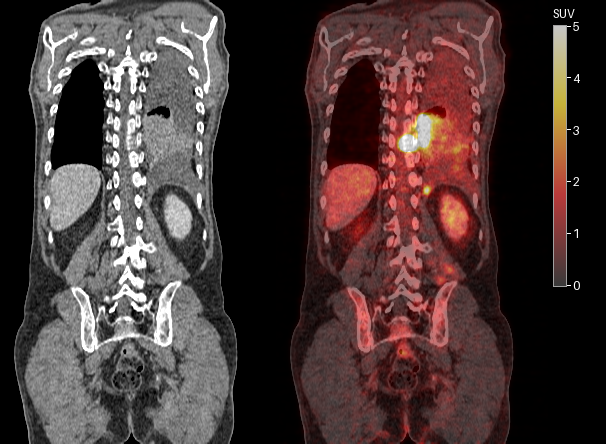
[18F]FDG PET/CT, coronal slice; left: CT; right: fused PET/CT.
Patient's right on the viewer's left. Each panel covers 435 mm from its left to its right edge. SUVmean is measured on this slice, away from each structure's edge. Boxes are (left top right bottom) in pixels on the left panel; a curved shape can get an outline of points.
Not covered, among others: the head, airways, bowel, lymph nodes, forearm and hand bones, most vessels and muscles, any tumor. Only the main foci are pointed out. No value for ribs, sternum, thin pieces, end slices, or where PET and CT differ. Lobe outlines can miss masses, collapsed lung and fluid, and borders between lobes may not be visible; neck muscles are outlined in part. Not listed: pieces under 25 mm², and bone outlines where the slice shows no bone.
The plane lies in the back part of the trunk.
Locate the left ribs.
Outline 158,37 165,37 172,43 182,45 190,52 191,59 187,53 179,50 175,46 157,42 156,39 and (149 52 156 61) and (188 66 196 78) and (141 67 147 76) and (139 82 144 91) and (195 86 201 96) and (136 97 141 110) and (196 103 203 113) and (135 114 139 126) and (197 122 203 134) and (136 133 140 143) and (196 141 201 153) and (139 154 143 162) and (196 165 201 177) and (141 178 144 184) and (197 193 199 207) and (202 230 205 237).
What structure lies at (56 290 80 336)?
Right gluteus medius, SUVmean 0.4.
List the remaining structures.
Right ilium: (72 287 94 351); SUVmean 1.4
Left kidney: (164 195 190 237); SUVmean 2.3
Left psoas: (146 206 161 241); SUVmean 0.4
Left gluteus medius: (172 287 199 342); SUVmean 0.4
Right gluteus maximus: (28 318 107 443); SUVmean 0.3
Right scapula: outline 47,26 53,41 60,41 75,32 74,38 63,40 53,49 53,61 49,71 49,89 48,69 52,56 50,49 45,46 43,40 43,34; SUVmean 0.5
Left lower lobe: (147 107 168 117)
Liver: (50 163 99 229); SUVmean 1.8
Left scapula: outline 213,17 216,17 215,25 206,41 209,83 205,93 203,86 207,80 207,67 204,61 202,41 199,38 186,35 181,26 182,24 186,30 191,30 199,36 203,36 208,31
Left deep back muscles: (131 24 151 59) and (141 274 160 280); SUVmean 0.7
Left gluteus maximus: (152 322 226 443); SUVmean 0.3
Left ilium: (155 281 179 346); SUVmean 1.2
Right deep back muscles: (90 245 119 297) and (105 26 125 65); SUVmean 0.5
Sacrum: (94 300 155 347) and (109 302 117 312); SUVmean 0.8
Right lower lobe: (52 66 103 168); SUVmean 0.4
Vertebrae (parts of 15 levels): (126 32 130 38) and (125 47 129 55) and (108 51 113 57) and (141 51 147 63) and (120 58 135 66) and (108 67 123 80) and (128 69 140 78) and (112 79 119 91) and (130 79 137 93) and (115 99 119 110) and (129 101 135 115) and (114 118 119 130) and (127 120 133 134) and (112 135 118 145) and (126 137 135 147) and (112 152 118 166) and (129 152 137 166) and (112 170 118 186) and (133 172 140 184) and (113 195 119 209) and (134 195 140 207) and (106 215 123 246) and (136 217 141 229) and outline 138,234 143,244 146,245 151,242 155,250 150,252 144,248 138,249 137,256 140,259 140,267 133,265 129,256 125,257 124,263 114,263 115,260 122,256 126,245 128,247 136,246 136,236 and (110 236 116 244) and (141 259 145 267) and outline 126,266 134,277 141,279 141,288 134,286 127,276 119,282 and outline 123,285 126,285 134,294 143,294 141,301 136,301 133,297 127,295 126,293 122,293 119,297 115,297 114,299 114,296 119,293; SUVmean 1.4
Right upper lobe: (79 62 93 66)
Right ribs: (83 39 93 44) and outline 95,47 104,49 104,51 102,53 86,53 85,55 78,55 77,57 73,57 67,61 68,56 73,52 86,51 87,49 94,49 and (98 62 107 72) and (59 67 71 78) and (104 79 111 89) and (54 84 61 93) and (106 96 112 106) and (51 105 56 115) and (107 112 112 123) and (48 127 53 141) and (106 133 110 141) and (106 155 111 162) and (45 161 50 173) and (107 182 111 188) and (45 195 49 207) and (48 230 52 241)
An area of increased uptake lies in the chest, left of the midline, covering (120 112 166 151); peak above SUV 5, the top of the scale.
Further areas of uptake in the abdomen or pelvis: (149 187 152 192); peak SUV 4.9 in this picture.